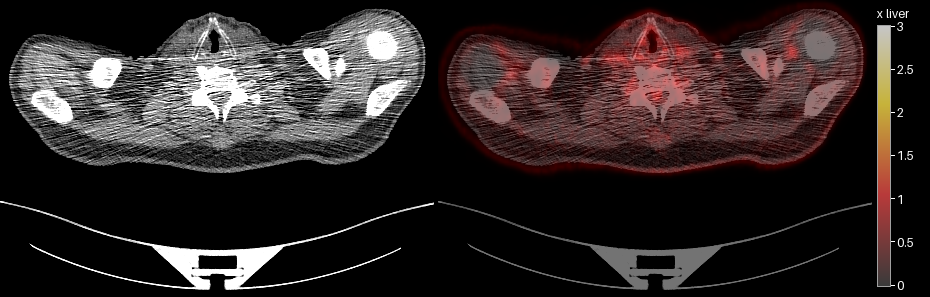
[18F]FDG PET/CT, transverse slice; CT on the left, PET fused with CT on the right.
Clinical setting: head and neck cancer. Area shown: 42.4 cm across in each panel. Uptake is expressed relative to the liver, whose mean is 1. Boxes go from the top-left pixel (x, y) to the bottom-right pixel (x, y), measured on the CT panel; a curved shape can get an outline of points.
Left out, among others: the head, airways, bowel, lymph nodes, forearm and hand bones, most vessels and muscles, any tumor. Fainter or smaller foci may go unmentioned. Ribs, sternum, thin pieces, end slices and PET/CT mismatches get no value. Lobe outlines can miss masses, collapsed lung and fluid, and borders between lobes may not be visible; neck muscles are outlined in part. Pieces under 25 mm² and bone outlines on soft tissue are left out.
The slice passes through the lower neck.
Outlined structures:
Left deep back muscles (part): (229, 106) to (262, 137); mean uptake 0.3 times the liver's
Right deep back muscles (part): (180, 109) to (212, 137); mean uptake 0.3 times the liver's
Left clavicle: (303, 48) to (332, 78); mean uptake 0.5 times the liver's
Right clavicle: (70, 58) to (121, 87); mean uptake 0.4 times the liver's
Left humerus: (364, 28) to (399, 65); mean uptake 0.1 times the liver's
Right humerus: (41, 65) to (49, 74)
Left scapula: (366, 79) to (404, 117) and (331, 54) to (367, 80); mean uptake 0.3 times the liver's
Right scapula: (32, 62) to (72, 123); mean uptake 0.3 times the liver's
Vertebrae (parts of three levels): (202, 67) to (226, 74) and (184, 73) to (253, 116) and (246, 94) to (259, 103); mean uptake 0.6 times the liver's